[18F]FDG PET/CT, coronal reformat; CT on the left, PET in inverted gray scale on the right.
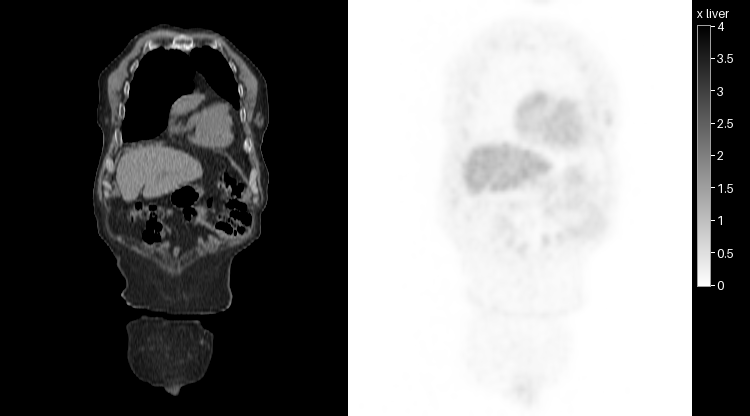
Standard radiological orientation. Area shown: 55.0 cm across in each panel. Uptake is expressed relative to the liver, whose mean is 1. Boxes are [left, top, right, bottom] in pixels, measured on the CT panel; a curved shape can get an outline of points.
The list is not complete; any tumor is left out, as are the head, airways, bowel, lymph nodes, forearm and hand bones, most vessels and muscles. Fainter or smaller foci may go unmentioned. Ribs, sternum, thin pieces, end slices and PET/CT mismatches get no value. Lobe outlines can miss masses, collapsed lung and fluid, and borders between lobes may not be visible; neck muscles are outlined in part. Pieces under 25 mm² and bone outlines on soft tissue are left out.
The plane lies in the front part of the trunk.
| Structure | Location | Uptake |
|---|---|---|
| liver | [116, 144, 202, 202] | mean uptake on this slice 0.9 times the whole liver's mean |
| right middle lobe | [122, 91, 178, 140] | mean uptake 0.1 times the liver's |
| left upper lobe | [191, 47, 238, 108] | mean uptake 0.1 times the liver's |
| right upper lobe | [129, 47, 193, 93] | mean uptake 0.1 times the liver's |
| stomach | [171, 185, 204, 205] | mean uptake 0.2 times the liver's |
| right atrium | [171, 100, 188, 118] | - |
| right ventricle | [189, 103, 232, 146] | mean uptake 0.8 times the liver's |
| sternum | [173, 34, 192, 49] | - |
| right ribs | [125, 84, 128, 93] and [115, 131, 116, 137] | - |
| left rib | [238, 84, 242, 96] | - |